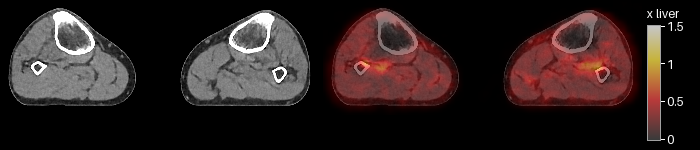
PET/CT with FDG, axial view; CT on the left, PET fused with CT on the right.
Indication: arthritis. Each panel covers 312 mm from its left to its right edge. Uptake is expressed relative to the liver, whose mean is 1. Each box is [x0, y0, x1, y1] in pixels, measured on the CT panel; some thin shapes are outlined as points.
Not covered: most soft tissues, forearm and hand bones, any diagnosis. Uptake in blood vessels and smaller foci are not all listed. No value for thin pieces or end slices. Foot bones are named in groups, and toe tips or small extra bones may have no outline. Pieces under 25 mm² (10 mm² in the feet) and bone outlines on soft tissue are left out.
The slice passes through the lower legs.
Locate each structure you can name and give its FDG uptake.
The left fibula is at [272, 65, 287, 81]. Right fibula: [31, 61, 46, 74]. The left tibia is at [229, 12, 273, 52], about 0.1 x liver. Right tibia, [53, 10, 95, 54], about 0.1 x liver.